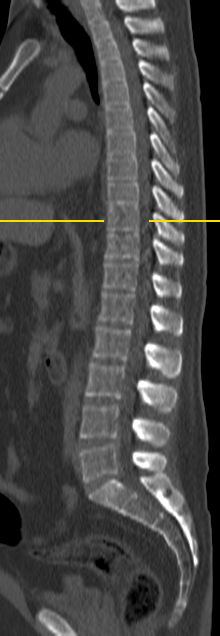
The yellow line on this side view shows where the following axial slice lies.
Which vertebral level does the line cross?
The line runs through the body of T10.
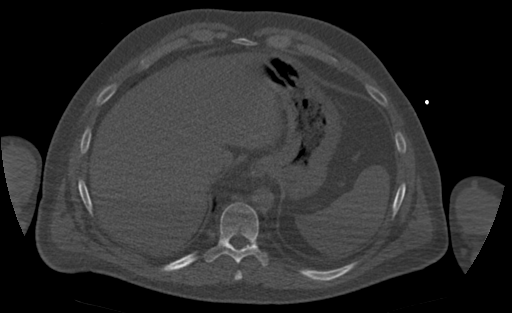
Transverse CT slice, bone window.
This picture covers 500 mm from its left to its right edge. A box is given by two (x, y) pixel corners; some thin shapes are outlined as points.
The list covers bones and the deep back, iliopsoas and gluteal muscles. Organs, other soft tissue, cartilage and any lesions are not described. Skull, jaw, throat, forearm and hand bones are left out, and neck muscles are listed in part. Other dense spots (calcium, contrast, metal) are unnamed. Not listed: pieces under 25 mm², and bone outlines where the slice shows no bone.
Structures:
Part of T9: (235, 270)-(240, 279)
T10 vertebra: (204, 203)-(267, 265)
Left 7th rib: (366, 84)-(387, 105)
Left 8th rib: (395, 132)-(405, 151)
Left 9th rib: (394, 183)-(405, 216)
Left 10th rib: (303, 263)-(356, 279)
Right 7th rib: (97, 84)-(116, 103)
Right 8th rib: (81, 127)-(90, 152)
Right 9th rib: (78, 180)-(91, 212)
Right 10th rib: (161, 255)-(194, 269)
Left deep back muscles: (243, 260)-(296, 286)
Right deep back muscles: (183, 257)-(233, 282)